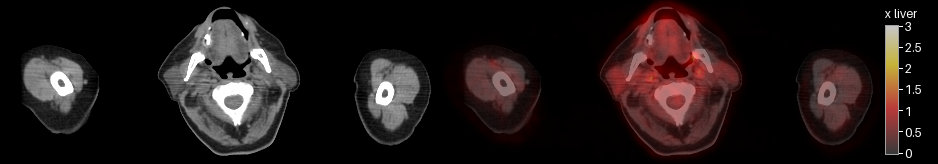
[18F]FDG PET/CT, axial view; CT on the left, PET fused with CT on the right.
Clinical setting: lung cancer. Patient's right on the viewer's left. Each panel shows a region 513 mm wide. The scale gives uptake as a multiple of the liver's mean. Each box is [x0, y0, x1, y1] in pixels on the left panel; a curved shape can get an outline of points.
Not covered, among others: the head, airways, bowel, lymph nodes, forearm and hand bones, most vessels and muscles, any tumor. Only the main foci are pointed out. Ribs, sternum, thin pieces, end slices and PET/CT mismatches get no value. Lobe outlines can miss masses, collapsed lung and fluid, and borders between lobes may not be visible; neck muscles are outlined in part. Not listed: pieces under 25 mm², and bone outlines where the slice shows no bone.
Level of the upper cervical spine.
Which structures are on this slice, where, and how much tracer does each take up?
The left humerus is at [376, 82, 393, 105], about 0.3 x liver. The right humerus is at [51, 71, 72, 95], about 0.2 x liver. Cervical vertebrae (parts of two levels) at [216, 83, 253, 125] and [213, 88, 217, 98].